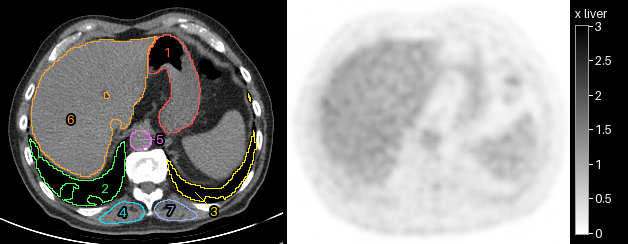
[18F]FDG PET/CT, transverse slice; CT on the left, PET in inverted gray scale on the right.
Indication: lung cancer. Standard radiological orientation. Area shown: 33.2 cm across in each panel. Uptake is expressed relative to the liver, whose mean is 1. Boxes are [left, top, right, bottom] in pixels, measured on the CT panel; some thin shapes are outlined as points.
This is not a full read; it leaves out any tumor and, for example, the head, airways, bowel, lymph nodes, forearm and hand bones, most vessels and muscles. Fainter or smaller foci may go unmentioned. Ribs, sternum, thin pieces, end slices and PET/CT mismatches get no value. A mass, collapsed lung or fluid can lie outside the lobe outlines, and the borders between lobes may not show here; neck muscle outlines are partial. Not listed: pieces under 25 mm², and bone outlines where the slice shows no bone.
Lower chest and upper abdomen.
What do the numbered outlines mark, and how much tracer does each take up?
1: stomach, mean uptake 0.5 times the liver's
2: right lower lobe, mean uptake 0.4 times the liver's
3: left lower lobe
4: right deep back muscles, mean uptake 0.3 times the liver's
5: aorta, mean uptake 0.9 times the liver's
6: liver, mean uptake on this slice 1.0 times the whole liver's mean
7: left deep back muscles, mean uptake 0.2 times the liver's
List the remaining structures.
Spleen: [182, 110, 244, 176]; mean uptake 0.7 times the liver's
Inferior vena cava: [111, 120, 120, 128]
Vertebrae (parts of two levels): [129, 163, 166, 182] and [158, 169, 163, 173] and [134, 188, 139, 192] and [135, 191, 161, 213]
Right ribs: [25, 84, 33, 99] and [20, 116, 26, 130] and [25, 148, 32, 164] and [40, 183, 53, 199] and [78, 208, 102, 215]
Left ribs: [217, 44, 224, 51] and [241, 68, 250, 81] and [253, 101, 259, 115] and [256, 132, 261, 149] and [240, 172, 252, 190] and [194, 204, 217, 210]